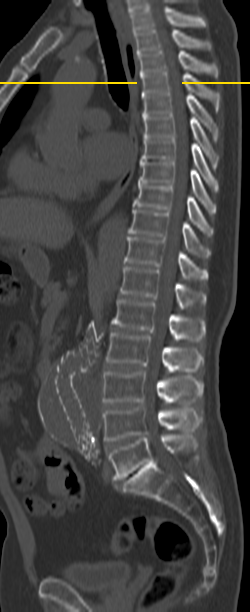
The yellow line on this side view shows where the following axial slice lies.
The slice is at T4.
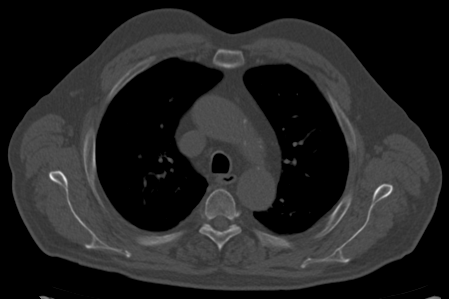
Axial CT, bone window.
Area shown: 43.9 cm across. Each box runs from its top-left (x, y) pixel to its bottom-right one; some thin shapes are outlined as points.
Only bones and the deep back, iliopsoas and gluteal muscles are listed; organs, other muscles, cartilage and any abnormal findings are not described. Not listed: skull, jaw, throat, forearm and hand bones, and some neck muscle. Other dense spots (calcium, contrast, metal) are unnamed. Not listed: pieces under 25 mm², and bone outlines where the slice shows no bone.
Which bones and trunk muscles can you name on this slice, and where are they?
On this slice:
- T4 vertebra: (204, 189) to (237, 220) and (198, 224) to (240, 248)
- Left 3rd rib: outline (330, 96) (352, 127) (355, 149) (350, 149) (346, 143) (345, 133) (334, 112)
- Left 4th rib: outline (348, 195) (350, 196) (349, 206) (335, 226) (321, 237) (316, 237) (325, 229) (328, 219) (337, 205)
- Left 5th rib: (255, 231) to (297, 247)
- Right 3rd rib: outline (148, 56) (150, 56) (150, 60) (144, 69) (129, 78) (108, 100) (108, 95) (117, 82) (136, 62) (142, 62)
- Right 4th rib: outline (91, 130) (95, 141) (93, 184) (104, 207) (92, 192) (85, 171) (83, 148)
- Right 5th rib: (142, 232) to (183, 244)
- Sternum: (213, 49) to (243, 68)
- Left scapula: outline (384, 183) (390, 184) (392, 190) (375, 203) (365, 226) (343, 247) (342, 253) (348, 260) (312, 261) (302, 266) (308, 258) (320, 259) (330, 255) (364, 224) (373, 193)
- Right scapula: outline (55, 170) (66, 177) (69, 201) (84, 224) (108, 246) (126, 250) (129, 256) (112, 249) (85, 245) (91, 241) (91, 235) (71, 211) (64, 188) (49, 177) (49, 173)
- Left deep back muscles: (226, 239) to (264, 266)
- Right deep back muscles: (177, 238) to (215, 264)